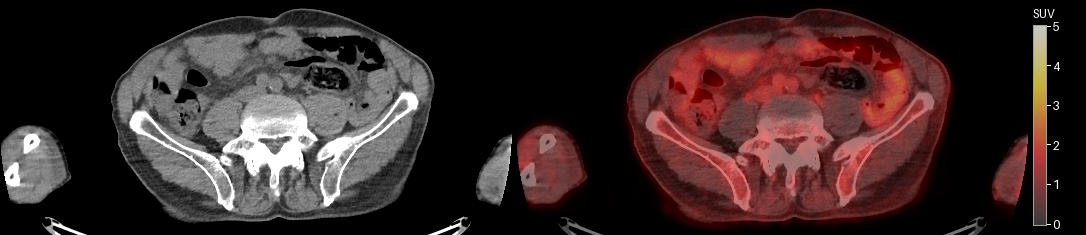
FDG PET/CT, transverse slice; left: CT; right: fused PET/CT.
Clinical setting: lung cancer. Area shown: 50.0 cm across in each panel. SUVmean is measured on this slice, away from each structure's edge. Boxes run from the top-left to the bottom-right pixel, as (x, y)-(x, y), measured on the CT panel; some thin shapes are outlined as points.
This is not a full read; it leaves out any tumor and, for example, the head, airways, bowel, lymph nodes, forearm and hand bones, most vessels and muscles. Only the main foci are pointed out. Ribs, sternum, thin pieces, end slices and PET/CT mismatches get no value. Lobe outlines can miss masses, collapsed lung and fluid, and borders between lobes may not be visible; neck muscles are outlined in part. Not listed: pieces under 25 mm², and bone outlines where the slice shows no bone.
Pelvic level.
Outlined structures:
Left common iliac artery: (269, 78)-(282, 91)
Right common iliac artery: (256, 75)-(268, 89)
Left deep back muscles: (284, 171)-(317, 209); SUVmean about 0.9
Right deep back muscles: (237, 170)-(271, 212); SUVmean about 0.9
Left gluteus medius: (344, 117)-(409, 184); SUVmean about 0.8
Right gluteus medius: (137, 137)-(211, 193); SUVmean about 0.8
Left psoas: (305, 94)-(345, 133); SUVmean about 0.6
Left iliacus: (346, 123)-(374, 136)
Right psoas: (203, 98)-(239, 139); SUVmean about 0.6
Right iliacus: (177, 137)-(199, 147)
Left ilium: outline (403, 92) (415, 95) (416, 106) (355, 150) (341, 173) (339, 193) (325, 206) (320, 182) (327, 163) (334, 158) (338, 141) (372, 129); SUVmean about 1.4
Right ilium: outline (138, 110) (144, 111) (173, 140) (217, 161) (233, 188) (230, 209) (219, 203) (213, 182) (197, 164) (131, 127) (131, 117); SUVmean about 1.4
Sacrum: (317, 140)-(337, 160) and (220, 155)-(230, 165)
Vertebra: (223, 115)-(316, 187); SUVmean about 1.2